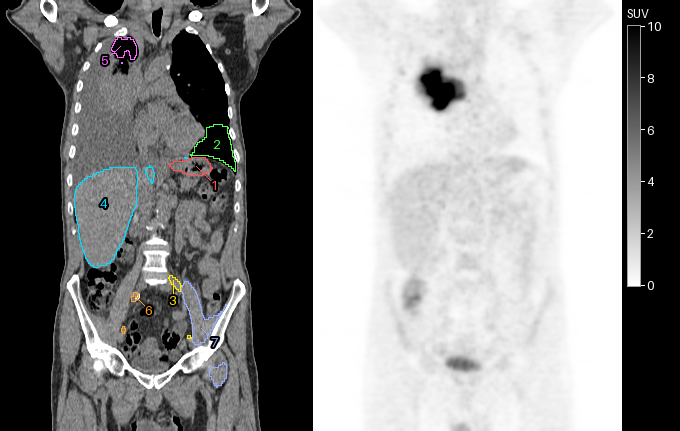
PET/CT with FDG, coronal reformat; CT on the left, PET in inverted gray scale on the right.
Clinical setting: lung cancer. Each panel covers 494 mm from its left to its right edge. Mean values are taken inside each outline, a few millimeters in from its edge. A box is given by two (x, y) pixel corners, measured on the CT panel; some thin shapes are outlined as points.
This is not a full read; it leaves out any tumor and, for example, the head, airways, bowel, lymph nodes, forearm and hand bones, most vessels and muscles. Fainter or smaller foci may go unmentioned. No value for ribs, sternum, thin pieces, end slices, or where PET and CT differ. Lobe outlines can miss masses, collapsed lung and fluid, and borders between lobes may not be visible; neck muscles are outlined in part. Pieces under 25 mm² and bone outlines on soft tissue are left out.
The plane lies in the middle of the trunk.
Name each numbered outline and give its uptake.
1: stomach with its contents, mean SUV 1.9
2: lower lobe of the left lung, mean SUV 0.3
3: left iliac or femoral artery
4: liver, mean SUV 1.7
5: upper lobe of the right lung
6: right iliac or femoral artery
7: left iliopsoas muscle, mean SUV 0.8
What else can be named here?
Bladder: (131, 360)-(168, 374); SUV up to 6.3 here
Upper lobe of the left lung: (171, 30)-(227, 128); mean SUV 0.4
Pancreas: (180, 176)-(197, 188); mean SUV 1.6
Left lobe of the thyroid: (161, 0)-(171, 27); mean SUV 1.3
Right lobe of the thyroid: (142, 0)-(150, 23); mean SUV 1.3
Heart muscle: outline (181, 111) (190, 112) (203, 127) (204, 134) (188, 151) (173, 151) (167, 145) (164, 137) (181, 146) (191, 142) (197, 134) (194, 124) (187, 117) (180, 115); mean SUV 1.2
Left atrium: (145, 105)-(177, 134); mean SUV 1.1
Right atrium: (135, 120)-(155, 140); mean SUV 0.9
Left ventricle: (166, 116)-(196, 145); mean SUV 1.2
Aorta: (156, 189)-(170, 220) and (147, 56)-(170, 80); mean SUV 1.5
Left iliac vein: (159, 279)-(171, 291)
Left external iliac or femoral vein: (187, 339)-(193, 348)
Right iliac vein: (135, 279)-(144, 291)
Right external iliac vein: (117, 332)-(123, 342)
IVC: (137, 167)-(151, 218) and (138, 139)-(146, 158); mean SUV 1.5
Portal or splenic vein: (180, 186)-(183, 190)
Pulmonary artery: (147, 77)-(175, 95); mean SUV 1.5
Left gluteus medius: (235, 302)-(243, 344); mean SUV 0.6
Right gluteus medius: (59, 294)-(71, 353); mean SUV 0.6
Left gluteus minimus: (227, 313)-(237, 349); mean SUV 0.7
Right gluteus minimus: (70, 309)-(81, 353); mean SUV 0.7
Right iliopsoas muscle: outline (131, 268) (134, 268) (135, 276) (130, 290) (130, 299) (118, 326) (113, 344) (106, 344) (96, 331) (84, 305) (95, 315) (107, 317) (117, 289) (124, 275) and (80, 373)-(97, 391); mean SUV 0.8
Left iliac bone, acetabulum and pubis: outline (237, 277) (242, 283) (244, 291) (229, 315) (219, 346) (212, 351) (208, 351) (199, 366) (190, 372) (184, 372) (181, 368) (178, 368) (160, 389) (156, 389) (154, 385) (156, 375) (171, 369) (186, 352) (190, 352) (200, 345) (205, 347) (208, 344) (209, 337) (213, 333) (220, 315) (224, 312) (232, 295) (233, 283); mean SUV 1.3
Right pelvic bone: outline (74, 274) (78, 275) (78, 293) (81, 304) (95, 333) (103, 343) (118, 350) (131, 369) (151, 377) (152, 385) (148, 389) (138, 381) (132, 370) (126, 370) (121, 376) (118, 376) (88, 351) (79, 313) (67, 286) (68, 281); mean SUV 1.3
Left clavicle: (189, 11)-(201, 21); mean SUV 0.5
Right clavicle: (104, 15)-(116, 25); mean SUV 1.0
Right femur: (93, 360)-(103, 372)
Left humerus: (252, 0)-(268, 16); mean SUV 0.9
Right humerus: (40, 0)-(56, 21); mean SUV 0.9
Vertebrae (parts of three levels): (145, 234)-(166, 243) and (142, 251)-(168, 271) and (145, 279)-(164, 284); mean SUV 1.6
Right ribs: (115, 28)-(126, 36) and (95, 43)-(100, 50) and (84, 62)-(88, 70) and (77, 81)-(81, 91) and (75, 103)-(80, 111) and (72, 124)-(77, 134) and (70, 144)-(74, 156) and (67, 174)-(70, 185) and (68, 202)-(71, 213)
Left ribs: (186, 26)-(196, 33) and (206, 45)-(210, 51) and (218, 64)-(222, 70) and (225, 84)-(228, 95) and (227, 107)-(231, 117) and (229, 129)-(234, 138) and (233, 148)-(238, 160) and (236, 180)-(240, 190) and (235, 202)-(238, 211)
An area of increased uptake lies in the chest, right of the midline, covering (102, 60)-(153, 111); peak above the display maximum of SUV 10.
There is also increased uptake at (94, 294)-(105, 304) (SUV up to 5.1 here), outside the named organs.